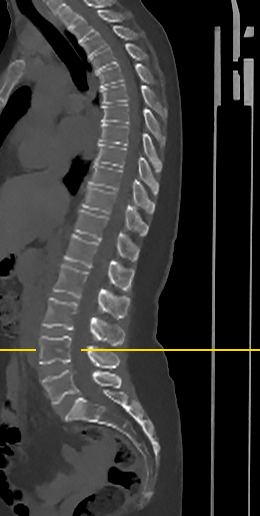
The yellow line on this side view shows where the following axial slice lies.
The line crosses the L4 vertebral body.
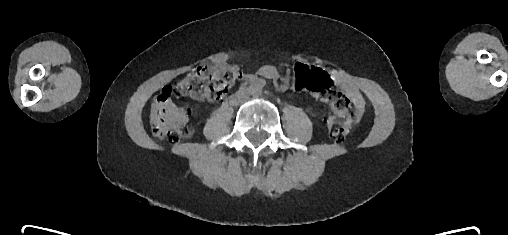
Axial CT, soft-tissue window.
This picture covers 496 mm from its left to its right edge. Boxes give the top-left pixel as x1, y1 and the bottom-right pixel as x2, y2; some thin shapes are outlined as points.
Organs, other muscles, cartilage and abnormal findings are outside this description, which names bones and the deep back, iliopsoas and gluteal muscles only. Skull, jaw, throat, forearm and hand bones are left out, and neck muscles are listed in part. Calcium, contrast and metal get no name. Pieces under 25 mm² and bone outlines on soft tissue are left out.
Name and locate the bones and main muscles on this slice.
L4 vertebra at outline 254,100 267,101 276,107 280,135 291,146 283,148 278,145 276,151 265,146 257,155 252,171 254,152 248,146 237,149 223,141 234,132 238,109. Left deep back muscles at x1=262 y1=151 x2=321 y2=193. Right deep back muscles: x1=193 y1=148 x2=250 y2=192. Left psoas: x1=284 y1=105 x2=310 y2=141. Right psoas at x1=205 y1=104 x2=232 y2=138.